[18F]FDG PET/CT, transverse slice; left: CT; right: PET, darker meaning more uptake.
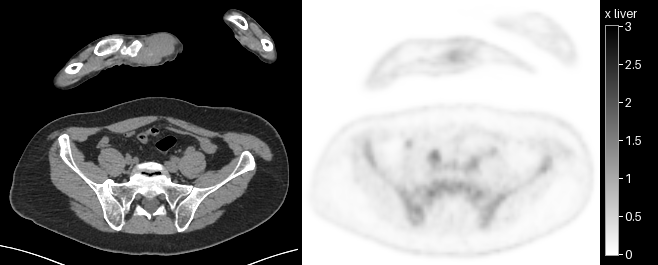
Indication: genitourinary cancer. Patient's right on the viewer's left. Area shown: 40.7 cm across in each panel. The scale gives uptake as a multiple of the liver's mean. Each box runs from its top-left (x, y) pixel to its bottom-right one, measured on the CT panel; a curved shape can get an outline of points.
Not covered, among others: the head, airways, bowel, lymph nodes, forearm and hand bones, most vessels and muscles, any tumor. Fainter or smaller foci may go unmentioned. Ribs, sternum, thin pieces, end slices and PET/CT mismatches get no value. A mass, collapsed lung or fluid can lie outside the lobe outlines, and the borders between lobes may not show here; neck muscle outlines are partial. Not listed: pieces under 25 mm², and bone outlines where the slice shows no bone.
Pelvic level.
Left iliac artery at (185, 147) to (194, 154). The right iliac artery is at (126, 154) to (130, 159). The left iliac vein is at (164, 161) to (177, 172). Right iliac vein at (126, 159) to (132, 166). The left deep back muscles are at (153, 216) to (172, 233), mean uptake 0.2 times the liver's. Right deep back muscles (126, 215) to (146, 232): mean uptake 0.2 times the liver's. Left gluteus maximus (192, 212) to (221, 228): mean uptake 0.2 times the liver's. Right gluteus maximus (69, 202) to (104, 228): mean uptake 0.2 times the liver's. The left gluteus medius is at outline (249, 171) (252, 172) (251, 179) (236, 199) (214, 211) (203, 214) (198, 212) (200, 205) (210, 195), mean uptake 0.2 times the liver's. Right gluteus medius, outline (51, 156) (57, 157) (96, 196) (100, 203) (100, 210) (92, 210) (57, 187) (50, 175) (49, 159), mean uptake 0.3 times the liver's. Left psoas, (177, 151) to (205, 177), mean uptake 0.3 times the liver's. The left iliacus is at outline (237, 155) (239, 157) (237, 165) (228, 176) (205, 186) (199, 186) (197, 183) (199, 177) (218, 170), mean uptake 0.3 times the liver's. The right iliopsoas is at (72, 147) to (124, 181), mean uptake 0.3 times the liver's. Left ilium outline (245, 150) (253, 158) (253, 168) (208, 193) (195, 208) (187, 226) (183, 230) (178, 230) (175, 225) (178, 205) (194, 188) (209, 188) (225, 180) (237, 167): mean uptake 0.8 times the liver's. Right ilium outline (63, 134) (68, 136) (72, 159) (84, 175) (97, 184) (108, 180) (108, 191) (123, 210) (124, 223) (119, 229) (108, 224) (95, 191) (61, 157) (59, 137): mean uptake 0.8 times the liver's. The sacrum is at (108, 173) to (192, 212) and (135, 205) to (165, 218), mean uptake 0.9 times the liver's. Vertebra at (139, 162) to (161, 169).